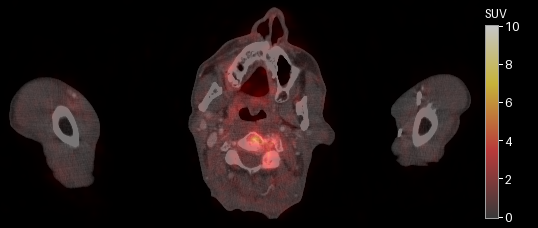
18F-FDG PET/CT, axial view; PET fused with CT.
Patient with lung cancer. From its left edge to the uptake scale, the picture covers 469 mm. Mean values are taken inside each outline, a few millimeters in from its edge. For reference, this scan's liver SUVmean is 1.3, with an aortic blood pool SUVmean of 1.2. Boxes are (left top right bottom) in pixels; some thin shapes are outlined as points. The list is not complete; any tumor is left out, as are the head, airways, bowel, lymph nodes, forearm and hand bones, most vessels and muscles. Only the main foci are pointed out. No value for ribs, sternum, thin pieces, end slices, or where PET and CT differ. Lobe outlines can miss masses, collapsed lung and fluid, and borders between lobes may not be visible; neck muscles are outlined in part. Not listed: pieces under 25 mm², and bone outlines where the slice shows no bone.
Level of the upper cervical spine.
| Structure | Location | Uptake |
|---|---|---|
| left humerus | (412 103 437 147) | SUVmean 0.3 |
| right humerus | (52 105 78 147) | SUVmean 0.2 |
| cervical vertebrae (parts of two levels) | (239 132 282 167) and (222 142 228 150) and (226 151 236 164) and (229 154 242 167) and (243 166 259 171) | - |
A focus of increased uptake lies at the edge of the spine, at (250 130 276 156); peak SUV 5.3 in this picture. At the edge of a vertebra, degenerative change or muscle can take up FDG; infection, inflammation or a tumor can look the same.